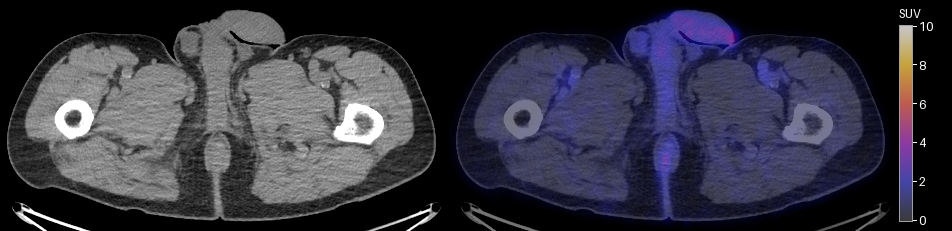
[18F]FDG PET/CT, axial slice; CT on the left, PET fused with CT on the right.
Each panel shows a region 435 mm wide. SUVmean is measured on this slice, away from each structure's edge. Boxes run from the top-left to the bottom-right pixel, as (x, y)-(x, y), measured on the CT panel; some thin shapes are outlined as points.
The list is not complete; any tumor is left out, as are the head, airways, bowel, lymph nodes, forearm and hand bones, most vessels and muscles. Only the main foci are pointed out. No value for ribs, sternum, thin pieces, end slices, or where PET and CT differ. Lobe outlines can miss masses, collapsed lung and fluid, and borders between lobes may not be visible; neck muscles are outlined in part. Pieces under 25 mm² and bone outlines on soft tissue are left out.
Level of the upper thighs, below the pelvic bones.
Left gluteus maximus (256, 149)-(371, 200): SUVmean about 0.7. Right gluteus maximus (58, 143)-(175, 197): SUVmean about 0.7. Left femur (334, 103)-(383, 143): SUVmean about 0.6. Right femur, (55, 100)-(93, 138), SUVmean about 0.4.